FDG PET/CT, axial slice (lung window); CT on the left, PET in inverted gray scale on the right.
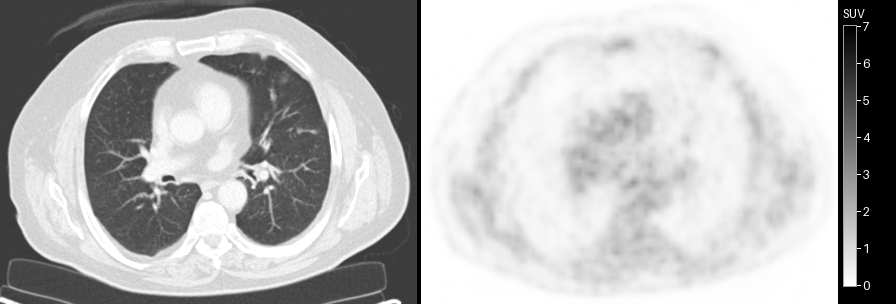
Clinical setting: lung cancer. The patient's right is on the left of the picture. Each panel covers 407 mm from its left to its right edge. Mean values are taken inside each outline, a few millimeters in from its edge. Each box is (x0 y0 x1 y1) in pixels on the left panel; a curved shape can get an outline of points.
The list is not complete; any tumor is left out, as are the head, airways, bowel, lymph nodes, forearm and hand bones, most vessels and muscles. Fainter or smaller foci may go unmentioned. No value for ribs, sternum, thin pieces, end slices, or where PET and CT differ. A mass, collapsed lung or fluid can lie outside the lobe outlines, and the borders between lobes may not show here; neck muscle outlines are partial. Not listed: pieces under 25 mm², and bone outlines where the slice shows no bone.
The slice passes through the chest.
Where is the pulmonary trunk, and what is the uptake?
At (188 81 229 129); mean SUV 1.2.
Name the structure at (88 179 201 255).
Lower lobe of the right lung, mean SUV 0.4.
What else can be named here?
Aorta: (170 113 203 141) and (218 181 246 209); mean SUV 1.8
Left ribs: (276 44 311 73) and (329 118 340 167) and outline 327,214 317,235 292,254 246,252 228,234 233,225 239,236 254,246 291,248 311,235
Left scapula: outline 366,157 369,166 368,174 358,187 351,212 339,225 355,196 356,172
Middle lobe of the right lung: (84 79 161 190); mean SUV 0.3
Pulmonary artery: (147 159 186 178); mean SUV 2.0
Right atrium: (153 107 167 133)
Left paraspinal muscles: (222 253 261 270); mean SUV 1.0
Right scapula: outline 50,181 59,187 65,201 67,215 82,234 82,238 71,227 61,205 51,196 49,192
Right paraspinal muscles: (172 256 211 277); mean SUV 1.1
Sternum: (176 38 215 54)
Vertebrae (parts of three levels): (195 202 224 217) and (219 238 231 247) and (196 241 207 247) and (196 247 229 261) and (213 261 220 267)
Upper lobe of the left lung: (199 53 326 164); mean SUV 0.4
Lower lobe of the left lung: (236 131 331 244); mean SUV 0.4
Upper lobe of the right lung: (96 62 178 98)
Right ribs: outline 110,67 114,70 95,96 86,117 84,115 81,117 82,105 88,93 and outline 81,193 110,244 128,261 147,266 140,269 130,266 111,255 99,243 85,220 and (175 228 196 255)